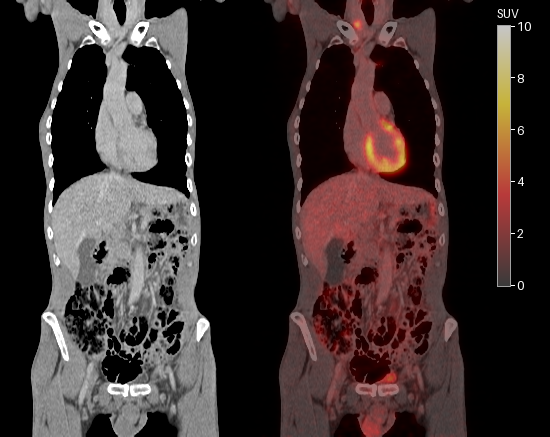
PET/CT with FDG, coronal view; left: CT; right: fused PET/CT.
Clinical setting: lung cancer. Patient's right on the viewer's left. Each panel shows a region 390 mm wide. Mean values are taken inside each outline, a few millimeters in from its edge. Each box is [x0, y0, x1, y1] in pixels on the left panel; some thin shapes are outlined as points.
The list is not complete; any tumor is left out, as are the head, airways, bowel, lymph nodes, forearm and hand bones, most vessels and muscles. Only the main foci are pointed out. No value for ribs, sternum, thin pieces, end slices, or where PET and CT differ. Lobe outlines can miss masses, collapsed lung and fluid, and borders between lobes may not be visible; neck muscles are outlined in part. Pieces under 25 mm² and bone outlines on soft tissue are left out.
The plane lies in the middle of the trunk.
Outlined structures:
Gallbladder: [77, 238, 94, 282]; mean SUV 0.5
Liver: [52, 174, 181, 278]; mean SUV 2.0
Lower lobe of the left lung: [134, 137, 187, 196]; mean SUV 0.4
Lower lobe of the right lung: [52, 137, 103, 202]; mean SUV 0.3
Middle lobe of the right lung: [51, 111, 97, 145]; mean SUV 0.4
Upper lobe of the left lung: [123, 47, 186, 149]; mean SUV 0.4
Upper lobe of the right lung: [52, 45, 105, 117]; mean SUV 0.4
Pancreas: [108, 236, 123, 256] and [140, 206, 150, 222]
Stomach with its contents: [162, 199, 184, 220]; mean SUV 1.0
Left lobe of the thyroid: [120, 8, 134, 38]; mean SUV 1.2
Right lobe of the thyroid: [110, 8, 119, 37]
Heart muscle: outline 134,124 150,129 157,137 158,162 148,172 129,170 120,160 120,135 126,158 132,165 135,167 147,167 153,160 153,141 150,135 144,130 135,128; mean SUV 5.2
Right atrium: [92, 109, 119, 157]; mean SUV 1.4
Left ventricle: [120, 124, 153, 166]; mean SUV 2.6
Right ventricle: [108, 154, 120, 164]
Aorta: [103, 64, 131, 127] and [129, 249, 144, 299]; mean SUV 1.4
Left external iliac or femoral artery: [168, 368, 173, 387]
Right external iliac or femoral artery: outline 90,362 92,364 92,368 87,379 86,391 84,392 84,397 80,400 80,390 85,380 85,375 87,374 87,366
Right external iliac or femoral vein: [87, 371, 96, 393]
Portal or splenic vein: [102, 225, 114, 230] and [141, 221, 145, 228]
Pulmonary artery: [125, 92, 142, 115]; mean SUV 1.5
Right gluteus medius: [34, 339, 47, 374]; mean SUV 0.6
Right gluteus minimus: [48, 326, 56, 363]; mean SUV 0.6
Left iliopsoas muscle: [179, 336, 196, 385]; mean SUV 0.5
Right iliopsoas muscle: [63, 336, 86, 397]; mean SUV 0.7
Left pubis: [129, 384, 149, 395]; mean SUV 1.7
Left iliac bone: [196, 319, 208, 340]; mean SUV 0.8
Right iliac bone: outline 45,311 50,311 55,315 65,350 67,351 67,359 64,359 61,353 52,326 42,316; mean SUV 1.1
Right pubis: [107, 383, 128, 397]; mean SUV 1.6
Left clavicle: [131, 21, 147, 44]; mean SUV 0.6
Right clavicle: [89, 21, 109, 42]; mean SUV 0.5
Right ribs: [81, 36, 94, 46] and [68, 60, 70, 68] and [58, 83, 62, 91] and [52, 99, 55, 108] and [47, 116, 51, 127] and [46, 133, 51, 143] and [49, 154, 53, 166] and [50, 178, 53, 188] and [49, 201, 51, 211] and [48, 227, 51, 237] and [54, 255, 58, 265]
Left ribs: [146, 38, 158, 50] and [165, 60, 169, 68] and [176, 81, 180, 87] and [183, 99, 187, 108] and [187, 116, 191, 127] and [186, 135, 190, 143] and [185, 154, 190, 164] and [187, 180, 191, 190] and [191, 203, 194, 215] and [191, 234, 195, 245]
There is a focus of increased uptake in the lower neck or upper chest, near the midline, next to the right lobe of the thyroid and the right clavicle (SUV up to 5.4 here), at [105, 21, 112, 29].
Further areas of uptake in the abdomen or pelvis: [138, 375, 144, 380]; SUV up to 4.7 here.